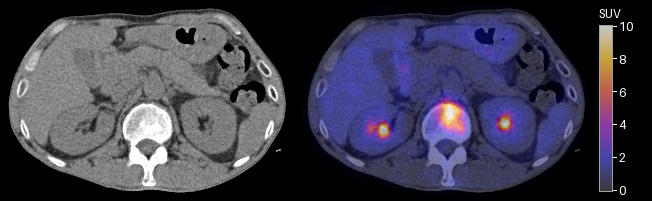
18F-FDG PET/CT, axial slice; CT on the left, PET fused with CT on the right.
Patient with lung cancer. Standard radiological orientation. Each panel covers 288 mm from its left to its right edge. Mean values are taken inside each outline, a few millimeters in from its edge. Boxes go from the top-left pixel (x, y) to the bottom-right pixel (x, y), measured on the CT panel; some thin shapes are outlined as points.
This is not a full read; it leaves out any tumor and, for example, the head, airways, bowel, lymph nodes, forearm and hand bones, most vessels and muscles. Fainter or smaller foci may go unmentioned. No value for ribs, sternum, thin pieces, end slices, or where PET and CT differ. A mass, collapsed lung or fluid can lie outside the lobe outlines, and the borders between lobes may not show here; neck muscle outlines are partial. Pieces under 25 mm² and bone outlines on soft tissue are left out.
Abdomen.
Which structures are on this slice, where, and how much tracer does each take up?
Left adrenal at (175, 85) to (183, 92). Gallbladder, (73, 48) to (94, 78), mean SUV 1.0. Left kidney (181, 97) to (235, 152): mean SUV 1.6. Right kidney, (50, 105) to (114, 153), mean SUV 2.0. Liver, (25, 27) to (115, 144) and (126, 27) to (169, 41), mean SUV 1.6. Pancreas, (110, 47) to (217, 93), mean SUV 1.0. Spleen (236, 103) to (268, 156): mean SUV 1.5. Stomach with its contents, (146, 25) to (225, 62), mean SUV 1.7. Aorta (144, 76) to (163, 98): mean SUV 1.2. The IVC is at (112, 80) to (132, 99), mean SUV 1.0. Left paraspinal muscles (156, 156) to (221, 189): mean SUV 0.6. Right paraspinal muscles, (78, 159) to (141, 186), mean SUV 0.6. The right psoas muscle is at (115, 131) to (118, 141). The vertebrae (parts of two levels) are at (124, 104) to (170, 166) and (157, 147) to (167, 161) and (134, 153) to (162, 184), mean SUV 1.9 outside the focus. The right ribs are at (18, 80) to (26, 96) and (21, 120) to (28, 136) and (49, 157) to (63, 164). Left ribs at (258, 60) to (269, 75) and (269, 85) to (277, 99) and (266, 120) to (272, 136) and (235, 157) to (248, 166).
Increased uptake in or close to the left kidney lies at (197, 113) to (212, 130); peak above the display maximum of SUV 10. Increased uptake in or close to the right kidney lies at (68, 121) to (90, 138); peak above the display maximum of SUV 10.
Focal uptake in the spine, at (138, 100) to (165, 133): peak above the display maximum of SUV 10.